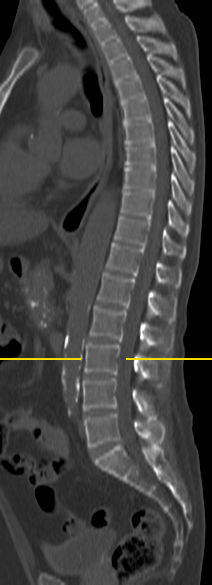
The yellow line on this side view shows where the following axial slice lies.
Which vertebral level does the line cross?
Level: L3.
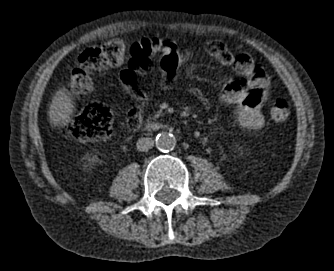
CT, axial slice, soft-tissue window.
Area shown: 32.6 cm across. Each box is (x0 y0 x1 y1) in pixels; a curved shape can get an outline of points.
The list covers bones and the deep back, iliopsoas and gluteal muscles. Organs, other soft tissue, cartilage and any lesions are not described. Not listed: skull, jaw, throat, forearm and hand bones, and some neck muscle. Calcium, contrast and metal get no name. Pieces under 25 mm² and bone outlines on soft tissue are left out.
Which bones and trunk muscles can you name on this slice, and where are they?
On this slice:
L3 vertebra: outline 159,156 177,157 183,162 187,170 187,190 193,196 218,202 196,204 192,209 176,204 170,211 172,238 168,235 168,217 163,207 154,206 149,216 140,209 122,213 144,196 145,171 148,163
Left deep back muscles: (178 207 241 244)
Right deep back muscles: (102 216 166 244)
Left psoas: (191 157 224 192)
Right psoas: (111 165 138 199)